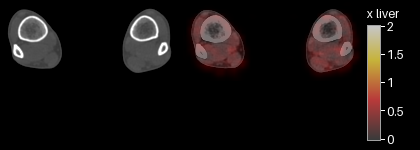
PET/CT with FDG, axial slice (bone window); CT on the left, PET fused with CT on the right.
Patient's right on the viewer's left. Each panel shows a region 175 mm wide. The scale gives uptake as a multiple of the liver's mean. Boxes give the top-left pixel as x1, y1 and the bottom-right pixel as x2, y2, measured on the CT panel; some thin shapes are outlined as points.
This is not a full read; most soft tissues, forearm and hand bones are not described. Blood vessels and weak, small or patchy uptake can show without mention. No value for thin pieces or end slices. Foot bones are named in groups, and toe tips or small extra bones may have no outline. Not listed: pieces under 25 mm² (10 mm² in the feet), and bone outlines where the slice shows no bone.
The slice passes through the lower legs.
Structures:
Left fibula: x1=157 y1=42 x2=168 y2=55
Right fibula: x1=12 y1=44 x2=23 y2=58
Left tibia: x1=129 y1=15 x2=158 y2=42; mean uptake 0.1 times the liver's
Right tibia: x1=17 y1=15 x2=48 y2=42; mean uptake 0.1 times the liver's